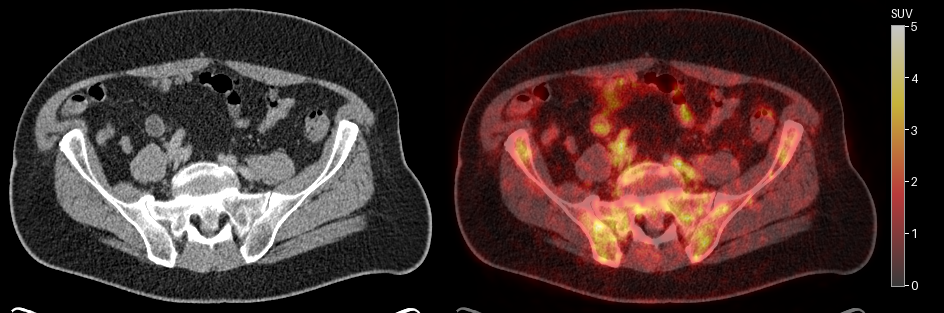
[18F]FDG PET/CT, transverse slice; CT on the left, PET fused with CT on the right.
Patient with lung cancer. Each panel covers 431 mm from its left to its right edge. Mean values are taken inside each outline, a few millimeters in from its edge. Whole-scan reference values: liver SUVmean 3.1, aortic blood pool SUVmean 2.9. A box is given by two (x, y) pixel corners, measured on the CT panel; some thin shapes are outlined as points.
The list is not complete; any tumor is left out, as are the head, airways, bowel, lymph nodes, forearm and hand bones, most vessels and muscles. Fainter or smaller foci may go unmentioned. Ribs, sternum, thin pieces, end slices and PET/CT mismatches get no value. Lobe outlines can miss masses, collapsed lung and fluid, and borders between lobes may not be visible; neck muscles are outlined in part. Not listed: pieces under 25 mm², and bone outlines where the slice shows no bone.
The slice passes through the pelvis.
Left iliac artery: (245, 169)-(253, 179). The right iliac artery is at (168, 129)-(182, 159). The left iliac vein is at (219, 154)-(239, 172). Right iliac vein: (173, 151)-(182, 165). Left deep back muscles, (216, 242)-(239, 267), SUVmean 1.1. Right deep back muscles, (179, 242)-(207, 270), SUVmean 1.4. Left gluteus maximus outline (347, 219) (361, 219) (362, 227) (313, 249) (276, 261) (270, 259) (271, 253) (282, 243): SUVmean 0.7. Right gluteus maximus: (99, 239)-(141, 258). Left gluteus medius outline (359, 143) (366, 149) (369, 160) (370, 190) (367, 198) (346, 212) (317, 222) (301, 232) (282, 235) (280, 229) (286, 220) (345, 172): SUVmean 0.9. Right gluteus medius outline (57, 159) (64, 160) (73, 169) (94, 199) (136, 229) (138, 242) (126, 241) (66, 212) (54, 190): SUVmean 0.8. Left iliopsoas, outline (333, 134) (332, 153) (326, 167) (312, 181) (296, 190) (282, 192) (275, 182) (259, 178) (246, 165) (251, 157) (282, 153) (292, 160) (292, 175) (296, 176) (320, 155), SUVmean 1.1. The right psoas is at (133, 145)-(165, 179), SUVmean 1.1. Right iliacus, outline (91, 154) (98, 160) (102, 175) (109, 185) (128, 183) (139, 189) (139, 195) (126, 199) (109, 190) (94, 172) (89, 158), SUVmean 1.1. Left ilium, outline (340, 120) (355, 123) (358, 128) (346, 158) (326, 181) (314, 188) (285, 217) (276, 229) (269, 249) (255, 261) (246, 261) (240, 248) (253, 230) (254, 222) (270, 205) (270, 197) (273, 193) (285, 196) (299, 193) (325, 170) (333, 153), SUVmean 2.3. The right ilium is at outline (74, 128) (81, 129) (88, 164) (106, 191) (125, 203) (147, 197) (144, 202) (147, 212) (172, 240) (176, 253) (172, 267) (150, 259) (145, 240) (136, 226) (83, 178) (63, 152) (60, 147) (63, 136), SUVmean 2.5. Sacrum (146, 186)-(269, 249): SUVmean 2.5. The vertebra is at (173, 162)-(230, 184), SUVmean 2.4.